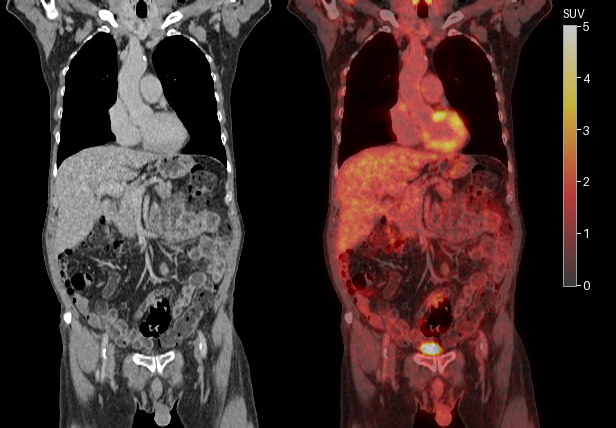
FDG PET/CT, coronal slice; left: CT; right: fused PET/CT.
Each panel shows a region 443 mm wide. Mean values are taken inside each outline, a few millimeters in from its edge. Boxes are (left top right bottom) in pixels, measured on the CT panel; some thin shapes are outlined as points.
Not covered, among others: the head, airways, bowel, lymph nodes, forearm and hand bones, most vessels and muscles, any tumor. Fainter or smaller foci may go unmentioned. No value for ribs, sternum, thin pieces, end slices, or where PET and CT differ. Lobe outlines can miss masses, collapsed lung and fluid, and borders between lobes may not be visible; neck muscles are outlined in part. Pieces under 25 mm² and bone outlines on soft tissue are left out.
The plane lies in the middle of the trunk.
Bladder, (138 342 161 356), peak above the display maximum of SUV 5. Liver (55 146 160 252): mean SUV 2.1. Lower lobe of the left lung (184 126 225 164): mean SUV 0.2, well below the liver. The lower lobe of the right lung is at (57 128 114 166), mean SUV 0.2, well below the liver. Middle lobe of the right lung, (62 99 115 130), mean SUV 0.3, well below the liver. The upper lobe of the left lung is at (153 36 218 138), mean SUV 0.3, well below the liver. Upper lobe of the right lung, (63 32 116 106), mean SUV 0.2, well below the liver. Pancreas (114 178 140 236) and (154 178 170 198): mean SUV 1.7, below the liver. Stomach with its contents, (156 154 193 177), mean SUV 1.5, below the liver. Left lobe of the thyroid (142 4 156 37): mean SUV 1.1, below the liver. The right lobe of the thyroid is at (125 2 141 37), mean SUV 1.2, below the liver. Heart muscle, outline 161,111 175,113 183,120 188,131 188,138 181,149 176,151 156,151 143,145 141,130 153,145 161,148 172,148 182,140 182,130 175,119 154,115, mean SUV 2.4, similar to the liver. The right atrium is at (107 101 139 145), mean SUV 1.4, below the liver. Left ventricle (140 115 181 147): mean SUV 2.0, similar to the liver. Aorta, (118 51 150 123), mean SUV 1.4, below the liver. The left external iliac or femoral artery is at (198 332 206 356), mean SUV 1.0, below the liver. The right external iliac or femoral artery is at (101 334 108 376). Right femoral artery at (95 368 99 378). The left femoral vein is at (194 342 199 359). The right external iliac or femoral vein is at (106 344 113 373), mean SUV 1.0, below the liver. Portal or splenic vein, (96 178 126 194) and outline 149,178 155,178 155,181 145,186 140,202 135,202 132,194 133,191 138,190 141,184, mean SUV 1.8, similar to the liver. The pulmonary artery is at (139 77 161 102), mean SUV 1.6, below the liver. Left iliopsoas muscle at (215 315 224 339). Right iliopsoas muscle, (74 327 98 369), mean SUV 0.9. The left pubis is at (156 351 173 371), mean SUV 1.4. Right pubis, (133 353 155 371), mean SUV 1.4. Right iliac bone at (64 313 70 322). Left clavicle, (162 11 181 27), mean SUV 0.6. The right clavicle is at (99 11 116 25), mean SUV 0.5. Left humerus at (231 0 235 1). Right humerus (40 0 56 18): mean SUV 0.7. The right ribs are at (98 26 108 33) and (85 36 91 42) and (71 53 75 59) and (62 68 68 74) and (62 86 64 95) and (59 109 61 117) and (56 133 59 144) and (53 163 56 175). The left ribs are at (167 30 179 37) and (189 39 197 46) and (205 54 209 63) and (210 73 214 82) and (215 94 217 102) and (217 113 220 121) and (221 135 225 145) and (227 161 230 172) and (228 191 230 196).
A focus of increased uptake lies in the lower neck, near the midline, at (131 0 136 3); SUV up to 4.1 here. Focal uptake in the lower neck, near the midline, at (145 0 149 3): SUV up to 3.9 here.